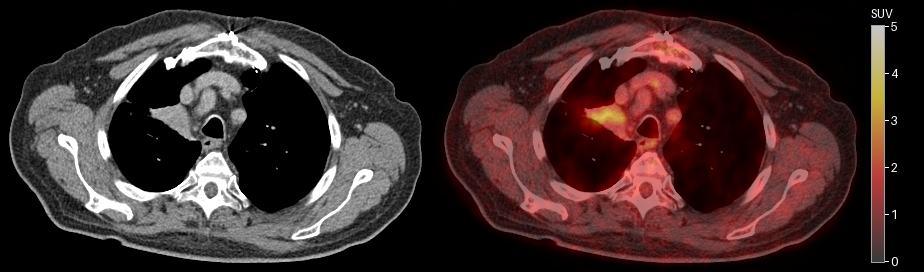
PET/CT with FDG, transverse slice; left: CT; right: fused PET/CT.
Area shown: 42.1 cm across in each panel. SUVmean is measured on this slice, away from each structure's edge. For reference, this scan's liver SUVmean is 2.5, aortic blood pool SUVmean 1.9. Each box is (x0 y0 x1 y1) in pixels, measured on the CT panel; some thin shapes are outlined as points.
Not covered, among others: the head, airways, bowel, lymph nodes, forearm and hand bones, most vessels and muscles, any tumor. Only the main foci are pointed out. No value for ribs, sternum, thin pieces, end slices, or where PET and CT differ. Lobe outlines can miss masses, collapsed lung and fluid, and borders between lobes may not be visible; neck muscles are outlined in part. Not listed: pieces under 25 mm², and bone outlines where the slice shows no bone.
The slice passes through the chest.
Left lower lobe: (240 182 294 211). Left upper lobe (229 65 328 200): SUVmean 0.4, well below the liver. Right upper lobe, (109 59 207 191), SUVmean 0.6, well below the liver. The left deep back muscles are at (212 207 244 232), SUVmean 1.0. Right deep back muscles (168 202 202 228): SUVmean 0.9. The left scapula is at outline 363,169 372,172 371,178 358,184 347,201 321,222 317,234 301,238 292,236 336,209 348,196 356,174, SUVmean 1.2. Right scapula, outline 61,134 75,140 78,168 86,183 100,195 126,204 131,211 129,218 115,209 96,212 86,206 89,193 78,175 72,153 58,141, SUVmean 1.2. The sternum is at (196 32 256 63). The vertebrae (parts of two levels) are at (195 152 230 175) and outline 200,178 222,179 225,191 239,202 241,209 219,204 208,215 198,201 191,198 177,200 183,192 198,185, SUVmean 1.6. The right ribs are at (165 56 179 69) and outline 152,56 150,63 137,76 127,92 114,101 118,88 122,86 123,82 138,65 and (98 132 108 158) and outline 193,171 195,181 177,195 158,194 147,200 138,200 125,194 117,186 119,181 143,192 162,193 181,184. The left ribs are at (280 55 307 80) and (257 58 265 69) and (329 115 339 147) and outline 332,167 335,167 335,172 330,183 318,198 308,203 320,179 and (228 177 244 200).